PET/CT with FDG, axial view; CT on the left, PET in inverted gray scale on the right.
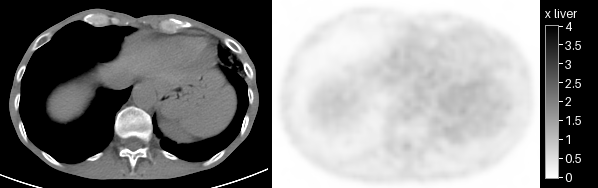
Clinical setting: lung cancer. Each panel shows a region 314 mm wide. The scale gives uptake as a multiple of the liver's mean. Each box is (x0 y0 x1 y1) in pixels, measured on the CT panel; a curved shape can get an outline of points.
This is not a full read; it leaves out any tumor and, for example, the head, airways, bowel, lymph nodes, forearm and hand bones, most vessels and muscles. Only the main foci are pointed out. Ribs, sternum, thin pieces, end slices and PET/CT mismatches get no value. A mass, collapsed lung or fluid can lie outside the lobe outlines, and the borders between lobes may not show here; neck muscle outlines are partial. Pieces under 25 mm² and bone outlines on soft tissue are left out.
Lower chest and upper abdomen.
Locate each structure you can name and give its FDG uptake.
Liver: (114 45 186 82) and (55 99 63 109). Left lower lobe outline 224,68 237,74 246,85 247,104 237,134 226,146 204,159 188,160 164,149 161,145 164,138 175,143 175,147 191,145 217,137 231,125 240,99 and (153 118 157 132): mean uptake 0.3 times the liver's. Right lower lobe (19 51 131 162): mean uptake 0.2 times the liver's. Right middle lobe (36 22 132 59): mean uptake 0.1 times the liver's. Spleen (179 94 232 135): mean uptake 0.8 times the liver's. Stomach (164 72 221 123): mean uptake 1.0 times the liver's. The myocardium is at (198 44 214 57). Right ventricle: (163 37 203 60). Aorta, (132 85 155 107), mean uptake 0.9 times the liver's. The inferior vena cava is at (109 74 131 89), mean uptake 0.8 times the liver's. Left deep back muscles (137 158 188 178): mean uptake 0.3 times the liver's. Right deep back muscles (84 157 128 176): mean uptake 0.3 times the liver's. Vertebrae (parts of two levels): (116 107 149 126) and (123 132 149 140) and (120 149 146 168). Right ribs: (33 36 46 49) and (17 67 24 81) and (15 95 19 109) and (20 123 26 139) and (43 153 59 164) and (89 153 101 159). The left ribs are at (226 40 241 52) and (244 64 252 77) and (248 90 252 102) and (241 116 247 133) and (206 151 223 164) and (162 151 176 159).